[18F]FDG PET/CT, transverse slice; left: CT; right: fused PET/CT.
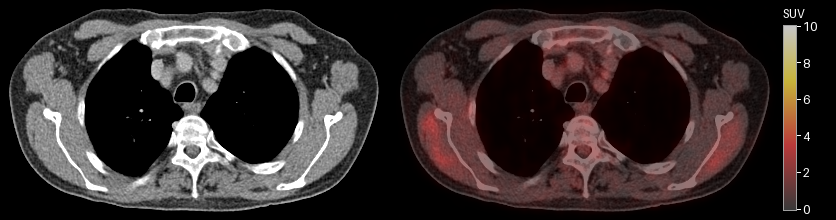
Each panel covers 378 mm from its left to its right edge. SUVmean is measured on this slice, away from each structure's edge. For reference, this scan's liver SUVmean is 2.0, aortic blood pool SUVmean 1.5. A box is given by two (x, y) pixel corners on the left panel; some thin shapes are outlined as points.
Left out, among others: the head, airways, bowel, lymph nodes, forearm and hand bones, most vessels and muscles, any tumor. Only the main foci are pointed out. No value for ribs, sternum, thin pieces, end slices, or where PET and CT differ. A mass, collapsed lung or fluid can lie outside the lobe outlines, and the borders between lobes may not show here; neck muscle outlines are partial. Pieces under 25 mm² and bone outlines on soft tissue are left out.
Chest.
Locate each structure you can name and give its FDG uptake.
Upper lobe of the left lung (201, 49)-(297, 162): mean SUV 0.3, well below the liver. Upper lobe of the right lung (86, 43)-(182, 174): mean SUV 0.3, well below the liver. Left paraspinal muscles (201, 164)-(232, 189): mean SUV 0.7. Right paraspinal muscles, (158, 167)-(189, 191), mean SUV 1.0. Left scapula: outline (337, 112) (341, 113) (341, 117) (330, 126) (327, 143) (305, 175) (304, 183) (297, 187) (279, 188) (279, 184) (295, 181) (306, 170) (326, 139) (325, 116). Right scapula at outline (45, 109) (60, 114) (59, 139) (69, 157) (91, 183) (104, 189) (92, 189) (85, 184) (82, 175) (68, 160) (59, 145) (56, 126) (44, 115). The sternum is at (156, 26)-(221, 45). The vertebrae (parts of two levels) are at (176, 115)-(208, 132) and outline (180, 133) (190, 138) (203, 136) (206, 148) (219, 153) (228, 163) (223, 165) (217, 160) (207, 160) (195, 176) (195, 196) (192, 194) (192, 173) (185, 166) (172, 162), mean SUV 1.3. Right ribs at (98, 46)-(120, 69) and (79, 101)-(83, 125) and (170, 134)-(174, 145) and (87, 152)-(105, 172). Left ribs at (233, 38)-(249, 50) and (273, 53)-(296, 80) and (293, 123)-(302, 142) and (207, 132)-(233, 159) and (247, 163)-(283, 172).
A focus of increased uptake lies at the level of the chest, 15 cm right of the midline, at (36, 120)-(42, 129); SUV up to 3.0 here.